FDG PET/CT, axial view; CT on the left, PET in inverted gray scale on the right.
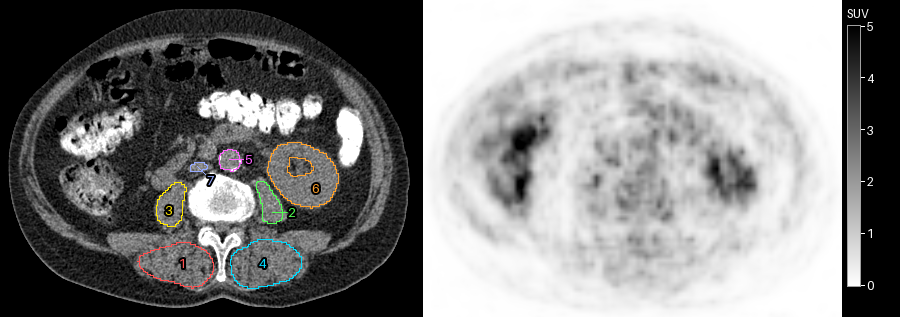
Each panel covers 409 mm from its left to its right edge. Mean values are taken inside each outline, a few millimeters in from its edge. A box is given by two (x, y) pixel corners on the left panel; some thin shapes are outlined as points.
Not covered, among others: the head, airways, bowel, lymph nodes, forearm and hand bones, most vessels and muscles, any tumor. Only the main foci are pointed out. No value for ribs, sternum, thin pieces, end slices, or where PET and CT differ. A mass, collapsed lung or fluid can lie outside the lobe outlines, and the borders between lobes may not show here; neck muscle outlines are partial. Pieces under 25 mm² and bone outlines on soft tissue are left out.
The slice passes through the abdomen.
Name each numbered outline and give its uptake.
1: right deep back muscles, SUVmean 1.0
2: left psoas, SUVmean 1.1
3: right psoas, SUVmean 1.4
4: left deep back muscles, SUVmean 0.8
5: aorta, SUVmean 1.9
6: left kidney
7: inferior vena cava
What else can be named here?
Vertebrae (parts of two levels): (188, 173)-(255, 221) and (199, 227)-(209, 241) and outline (207, 232) (218, 236) (222, 244) (233, 233) (241, 241) (227, 252) (224, 280) (216, 277) (219, 271) (216, 250) (213, 246) (202, 245) (203, 235); SUVmean 1.9
Increased uptake in or close to the left kidney lies at (288, 160)-(295, 181); peak SUV 4.9 in this picture.
Further areas of uptake in the abdomen or pelvis: (89, 127)-(113, 157) and (93, 172)-(104, 198); brightest of these: peak above SUV 5, the top of the scale.